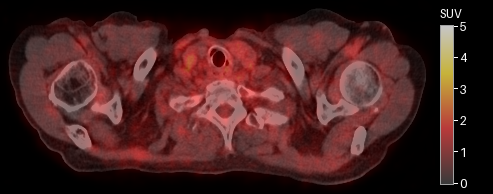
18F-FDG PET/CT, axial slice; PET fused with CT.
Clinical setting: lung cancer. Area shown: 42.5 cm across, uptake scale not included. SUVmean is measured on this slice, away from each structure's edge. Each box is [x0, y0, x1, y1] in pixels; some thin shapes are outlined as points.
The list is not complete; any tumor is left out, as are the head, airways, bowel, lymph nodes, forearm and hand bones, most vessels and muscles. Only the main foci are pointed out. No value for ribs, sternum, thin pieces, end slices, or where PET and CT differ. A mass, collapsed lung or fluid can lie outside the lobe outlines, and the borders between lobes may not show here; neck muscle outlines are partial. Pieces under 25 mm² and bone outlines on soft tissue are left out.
Level of the thoracic inlet.
[{"structure": "left lobe of the thyroid", "location": "[230, 48, 243, 60]"}, {"structure": "right lobe of the thyroid", "location": "[199, 47, 206, 56]"}, {"structure": "left paraspinal muscles", "location": "[234, 124, 264, 151]", "uptake": "mean SUV 0.7"}, {"structure": "right paraspinal muscles", "location": "[191, 123, 221, 151]", "uptake": "mean SUV 0.9"}, {"structure": "left clavicle", "location": "[282, 47, 303, 86]", "uptake": "mean SUV 0.5"}, {"structure": "right clavicle", "location": "[134, 47, 156, 82]", "uptake": "mean SUV 0.5"}, {"structure": "left humerus", "location": "[339, 61, 382, 108]", "uptake": "mean SUV 0.5"}, {"structure": "right humerus", "location": "[49, 60, 97, 112]", "uptake": "mean SUV 0.5"}, {"structure": "left scapula", "location": "[317, 94, 362, 124] and [351, 126, 366, 154]", "uptake": "mean SUV 0.6"}, {"structure": "right scapula", "location": "[88, 93, 121, 123] and [67, 125, 90, 149]", "uptake": "mean SUV 0.6"}, {"structure": "vertebrae (parts of three levels)", "location": "[207, 80, 233, 91] and outline 231,89 240,98 246,114 233,126 228,150 221,129 207,117 193,117 191,112 204,104 210,95 223,95 and [247, 114, 261, 128]", "uptake": "mean SUV 1.0"}, {"structure": "right rib", "location": "[170, 96, 199, 111]"}, {"structure": "left ribs", "location": "[261, 88, 283, 100] and [246, 90, 254, 96] and [255, 108, 286, 123]"}]